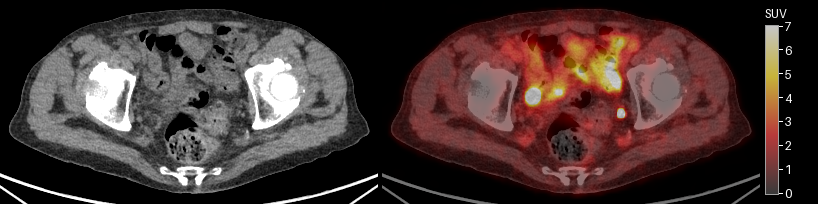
18F-FDG PET/CT, axial slice; CT on the left, PET fused with CT on the right.
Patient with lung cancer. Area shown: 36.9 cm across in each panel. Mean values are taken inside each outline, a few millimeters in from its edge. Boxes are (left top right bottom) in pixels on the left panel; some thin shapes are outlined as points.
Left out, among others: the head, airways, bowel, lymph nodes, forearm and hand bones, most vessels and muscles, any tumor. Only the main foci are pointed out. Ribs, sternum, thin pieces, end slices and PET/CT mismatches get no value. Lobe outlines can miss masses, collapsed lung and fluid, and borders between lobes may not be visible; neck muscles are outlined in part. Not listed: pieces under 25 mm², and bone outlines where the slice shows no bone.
The slice passes through the pelvis.
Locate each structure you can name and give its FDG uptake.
| Structure | Location | Uptake |
|---|---|---|
| left external iliac or femoral artery | (246 41 257 51) | - |
| right external iliac or femoral artery | (120 45 129 54) | - |
| left external iliac or femoral vein | (237 50 248 65) | - |
| right external iliac or femoral vein | (129 50 139 62) | - |
| left gluteus maximus | outline 338,114 345,120 339,134 260,162 238,175 228,173 232,162 247,150 299,126 | SUVmean 1.1 |
| right gluteus maximus | outline 36,120 89,132 125,146 152,165 159,176 149,176 94,151 45,140 35,130 | SUVmean 1.1 |
| left gluteus medius | (312 59 341 117) | SUVmean 1.0 |
| right gluteus medius | (29 64 60 122) | SUVmean 0.9 |
| left gluteus minimus | (300 55 320 110) | SUVmean 1.2 |
| right gluteus minimus | (60 67 88 116) | SUVmean 1.2 |
| left iliopsoas | (252 34 293 62) | SUVmean 1.4 |
| right iliopsoas | (84 39 128 69) | SUVmean 1.5 |
| left ilium and acetabulum | (246 58 298 128) | SUVmean 0.6 |
| right ilium and acetabulum | (86 62 134 130) | SUVmean 0.6 |
| sacrum | (160 166 206 184) and (210 168 220 174) | - |
| left femur | (273 73 299 97) | - |
There is increased uptake outside the named organs at (220 57 238 89), (235 108 242 117) and (233 39 240 48) (highest among them: peak above SUV 7, the top of the scale). Uptake is also increased at (143 87 158 104), (193 68 204 79) and (171 88 180 95) (highest among them: peak above SUV 7, the top of the scale).